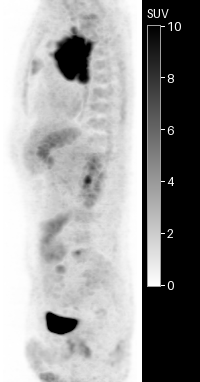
FDG PET maximum intensity projection (MIP), lateral view, front of the body on the left, from the shoulders to the upper thighs; darker means more uptake.
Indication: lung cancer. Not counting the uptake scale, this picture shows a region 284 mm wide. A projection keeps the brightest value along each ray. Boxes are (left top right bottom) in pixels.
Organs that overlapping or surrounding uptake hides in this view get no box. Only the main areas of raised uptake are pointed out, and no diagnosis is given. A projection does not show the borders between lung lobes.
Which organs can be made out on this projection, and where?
[{"structure": "urinary bladder", "location": "(43 309 81 339)", "uptake": "peak over SUV 10, where the scale ends"}, {"structure": "kidney region", "location": "(70 154 107 213)", "uptake": "peak SUV 8.9 in this picture"}]
An area of increased uptake lies at the level of the chest, covering (48 12 100 85); peak over SUV 10, where the scale ends. A focus of increased uptake lies at the level of the pelvis, at (73 249 80 256); peak SUV 6.0 in this picture. There is a focus of increased uptake at the level of the pelvis (peak SUV 4.9 in this picture), at (57 264 65 273). Focal uptake at the level of the region below the hip bones, at (41 372 55 381): peak SUV 4.9 in this picture. Focal uptake at the level of the chest, at (31 59 42 75): peak SUV 4.1 in this picture. There is a focus of increased uptake at the level of the lower neck or upper chest (peak SUV 3.6 in this picture), at (62 0 76 21).
Further areas of uptake project over the abdomen or pelvis at (43 216 67 244), (78 341 90 357), (45 249 60 260) and (67 339 74 352); highest among them: peak SUV 5.4 in this picture.